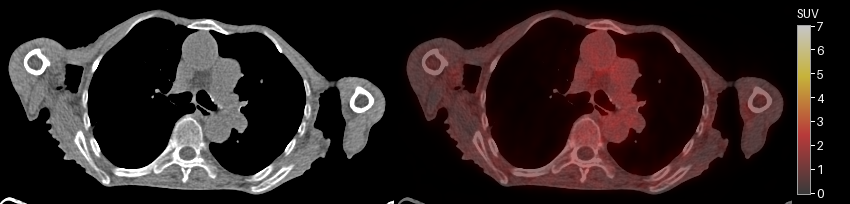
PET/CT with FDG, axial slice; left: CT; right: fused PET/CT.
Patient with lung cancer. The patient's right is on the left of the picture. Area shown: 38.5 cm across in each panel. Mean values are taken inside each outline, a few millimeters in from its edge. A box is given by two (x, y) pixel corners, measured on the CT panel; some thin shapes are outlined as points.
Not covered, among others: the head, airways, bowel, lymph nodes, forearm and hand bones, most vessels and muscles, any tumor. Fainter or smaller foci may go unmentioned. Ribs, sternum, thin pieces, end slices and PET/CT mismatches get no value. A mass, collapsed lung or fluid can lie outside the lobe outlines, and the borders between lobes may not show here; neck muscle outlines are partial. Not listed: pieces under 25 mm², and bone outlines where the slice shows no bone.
Thoracic level.
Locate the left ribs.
At (266, 33)-(281, 52) and (305, 81)-(310, 95) and (305, 105)-(310, 117) and (299, 124)-(304, 135) and (285, 139)-(295, 154) and (248, 165)-(270, 180).
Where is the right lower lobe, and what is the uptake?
At (94, 104)-(193, 167); SUVmean 0.3.
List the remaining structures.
Left deep back muscles: (191, 168)-(218, 184); SUVmean 0.9
Pulmonary artery: (209, 59)-(247, 129); SUVmean 1.6
Aorta: (183, 33)-(216, 69) and (205, 118)-(230, 143); SUVmean 1.5
Left lower lobe: (209, 125)-(287, 174); SUVmean 0.5
Right ribs: (128, 13)-(151, 30) and (92, 56)-(101, 72) and (83, 91)-(87, 104) and (85, 115)-(90, 127) and (91, 139)-(99, 157) and outline (170, 142) (171, 151) (150, 172) (141, 175) (120, 175) (115, 172) (117, 168) (131, 170) (145, 167) (153, 162)
Left humerus: (350, 86)-(373, 112); SUVmean 0.9
Left scapula: (253, 165)-(292, 191)
Left upper lobe: (212, 31)-(304, 141); SUVmean 0.4
Right scapula: outline (78, 130) (84, 137) (94, 165) (108, 177) (107, 182) (102, 181) (100, 174) (80, 152) (75, 142) (75, 135)
Right upper lobe: (88, 19)-(193, 124); SUVmean 0.3
Vertebrae (parts of two levels): outline (185, 118) (194, 119) (201, 127) (199, 157) (216, 168) (214, 177) (198, 164) (182, 166) (171, 163) (162, 171) (154, 171) (155, 165) (174, 152) (172, 131) (177, 122) and (182, 168)-(190, 178); SUVmean 1.5
Right deep back muscles: (157, 165)-(181, 181); SUVmean 0.9
Sternum: (190, 20)-(226, 33)
Right humerus: (24, 48)-(48, 74); SUVmean 0.8